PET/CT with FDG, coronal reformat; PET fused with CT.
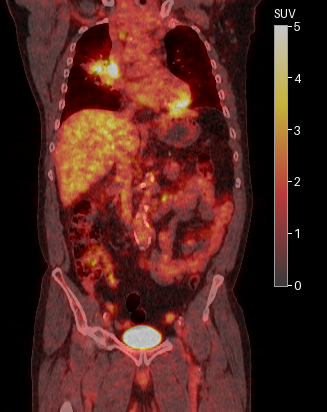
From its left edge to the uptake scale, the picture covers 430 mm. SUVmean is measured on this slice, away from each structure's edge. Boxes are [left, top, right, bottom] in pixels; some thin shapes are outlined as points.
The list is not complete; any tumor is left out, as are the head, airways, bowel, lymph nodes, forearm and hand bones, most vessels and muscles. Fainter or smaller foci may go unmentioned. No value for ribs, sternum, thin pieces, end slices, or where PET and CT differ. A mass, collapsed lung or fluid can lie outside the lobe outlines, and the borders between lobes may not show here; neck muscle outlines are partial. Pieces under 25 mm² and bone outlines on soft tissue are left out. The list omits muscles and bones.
The plane lies in the middle of the trunk.
On this slice:
- Bladder: [123, 326, 161, 347]; peak above the display maximum of SUV 5
- Liver: [54, 109, 119, 205] and [125, 124, 138, 154] and [154, 112, 195, 123]; mean SUV 2.7
- Lower lobe of the left lung: [190, 97, 220, 109]
- Lower lobe of the right lung: [61, 88, 118, 121]; mean SUV 0.7, well below the liver
- Middle lobe of the right lung: [68, 71, 110, 93] and [96, 77, 99, 80]; mean SUV 0.7, well below the liver
- Upper lobe of the left lung: [164, 26, 218, 98]; mean SUV 0.7, well below the liver
- Upper lobe of the right lung: [70, 24, 110, 72]; mean SUV 0.8, well below the liver
- Pancreas: [166, 161, 178, 179]; mean SUV 1.5, below the liver
- Stomach with its contents: [155, 116, 200, 147]; mean SUV 1.1, below the liver
- Left lobe of the thyroid: [140, 9, 149, 23]
- Heart muscle: [163, 79, 191, 111]; mean SUV 3.3, above the liver
- Left atrium: [127, 75, 167, 106]; mean SUV 2.2, below the liver
- Left ventricle: [163, 84, 181, 104]; mean SUV 2.1, below the liver
- Aorta: [132, 176, 152, 246] and [124, 36, 151, 61]; mean SUV 2.0, below the liver
- Left external iliac or femoral artery: [178, 316, 183, 325]
- Right external iliac artery: [103, 313, 108, 317]
- Left external iliac or femoral vein: [174, 322, 181, 336]
- Right external iliac or femoral vein: [104, 318, 110, 325]
- IVC: [113, 103, 136, 227]; mean SUV 2.3, similar to the liver
- Portal or splenic vein: [162, 165, 167, 173]
- Pulmonary artery: [127, 56, 158, 76]; mean SUV 1.9, below the liver
Focal uptake in the chest, right of the midline, at [92, 62, 117, 76]: peak above the display maximum of SUV 5.